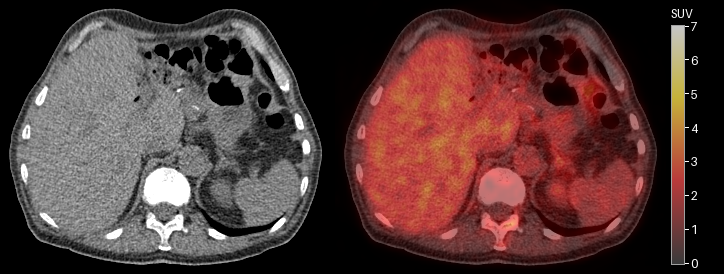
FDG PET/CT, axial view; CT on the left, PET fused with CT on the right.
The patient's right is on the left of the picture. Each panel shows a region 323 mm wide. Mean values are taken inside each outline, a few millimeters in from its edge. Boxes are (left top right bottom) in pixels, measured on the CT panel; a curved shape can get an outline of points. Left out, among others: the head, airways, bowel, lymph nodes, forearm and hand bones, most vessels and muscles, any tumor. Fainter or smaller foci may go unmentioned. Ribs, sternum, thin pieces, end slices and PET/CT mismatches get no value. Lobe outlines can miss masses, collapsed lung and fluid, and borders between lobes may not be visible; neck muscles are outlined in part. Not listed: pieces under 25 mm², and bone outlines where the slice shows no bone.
The slice passes through the abdomen.
| Structure | Location | Uptake |
|---|---|---|
| left adrenal | (215 152 234 170) | - |
| left kidney | (212 181 230 205) | mean SUV 2.4 |
| liver | (28 32 185 231) | mean SUV 2.7 |
| lower lobe of the left lung | (209 220 250 234) | - |
| spleen | (234 158 299 225) | mean SUV 1.8 |
| stomach with its contents | (186 75 251 148) | mean SUV 1.3 |
| aorta | (178 146 205 176) | mean SUV 2.0 |
| IVC | (143 138 162 153) | - |
| left paraspinal muscles | (172 226 228 253) | mean SUV 1.1 |
| right paraspinal muscles | (112 226 157 250) | mean SUV 1.1 |
| vertebrae (parts of two levels) | (143 168 190 205) and (146 212 154 224) and (175 212 187 231) and (148 220 179 250) | mean SUV 2.1 |
| right ribs | (37 86 47 104) and (23 125 30 137) and (21 163 27 182) and (40 212 56 225) and (106 229 120 237) | - |
| left ribs | (295 114 302 128) and (303 140 308 151) and (302 177 307 194) and (271 218 285 231) and (209 229 225 239) | - |